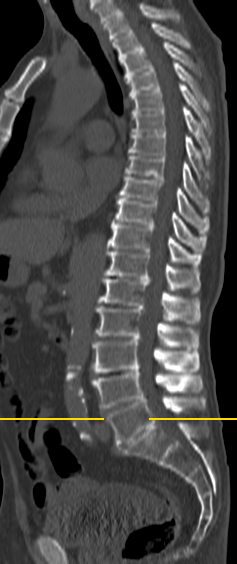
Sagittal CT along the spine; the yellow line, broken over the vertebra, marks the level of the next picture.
The line crosses the L5 vertebral body.
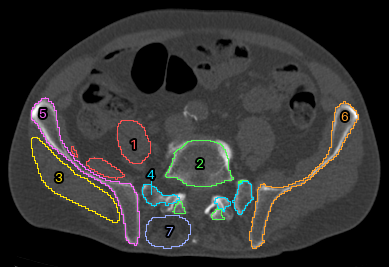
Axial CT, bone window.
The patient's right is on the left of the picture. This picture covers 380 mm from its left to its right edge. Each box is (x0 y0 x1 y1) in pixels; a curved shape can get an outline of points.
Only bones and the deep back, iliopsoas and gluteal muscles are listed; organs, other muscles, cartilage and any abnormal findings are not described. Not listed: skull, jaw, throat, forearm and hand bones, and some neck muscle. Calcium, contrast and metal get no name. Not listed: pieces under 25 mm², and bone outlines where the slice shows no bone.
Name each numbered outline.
1: right psoas and iliacus
2: L5
3: right gluteus medius
4: sacrum
5: right iliac bone
6: left iliac bone
7: right paraspinal muscles
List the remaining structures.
Left paraspinal muscles: (203 224 245 250)
Right gluteus maximus: (86 215 102 225)
Left gluteus medius: outline 354,134 359,137 361,157 350,188 291,225 271,231 269,221 278,201 310,183 338,160
Left psoas muscle: (237 117 273 163)
Left iliacus muscle: outline 328,121 330,146 316,165 288,182 266,182 265,174 269,170 291,169 300,158 310,154